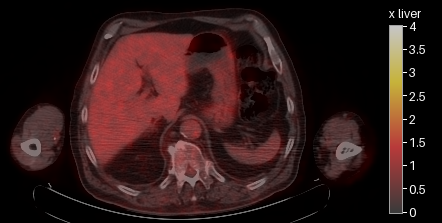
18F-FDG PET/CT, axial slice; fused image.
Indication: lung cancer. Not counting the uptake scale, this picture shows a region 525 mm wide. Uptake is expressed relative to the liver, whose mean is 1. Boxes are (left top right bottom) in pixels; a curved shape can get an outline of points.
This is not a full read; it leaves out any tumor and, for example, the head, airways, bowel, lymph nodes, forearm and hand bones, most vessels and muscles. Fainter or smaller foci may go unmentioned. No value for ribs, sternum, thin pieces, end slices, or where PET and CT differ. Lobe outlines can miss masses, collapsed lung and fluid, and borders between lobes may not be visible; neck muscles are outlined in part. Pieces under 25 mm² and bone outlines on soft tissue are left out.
Abdomen.
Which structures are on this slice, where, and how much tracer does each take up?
| Structure | Location | Uptake |
|---|---|---|
| right adrenal gland | (146 118 158 132) | - |
| liver | (88 33 192 162) | here 1.0 times the whole liver's mean |
| spleen | (225 129 280 163) | mean uptake 0.6 times the liver's |
| stomach | (182 32 236 131) | mean uptake 0.5 times the liver's |
| aorta | (180 121 201 138) | mean uptake 0.8 times the liver's |
| inferior vena cava | (152 111 164 117) | - |
| portal and splenic vein | (138 87 150 99) and (243 133 255 146) | - |
| left deep back muscles | (197 184 239 200) | mean uptake 0.3 times the liver's |
| right deep back muscles | (144 187 189 204) | mean uptake 0.4 times the liver's |
| left humerus | (336 142 360 159) | mean uptake 0.1 times the liver's |
| right humerus | (21 138 40 156) | mean uptake 0.2 times the liver's |
| vertebra | (169 141 211 191) | mean uptake 0.7 times the liver's |
| right ribs | (90 64 98 83) and (82 106 86 121) and (86 147 96 165) and (160 178 168 187) and (117 185 138 195) | - |
| left ribs | (273 59 282 73) and (287 97 293 112) and (285 138 293 156) and (210 166 224 181) and (247 178 265 189) | - |